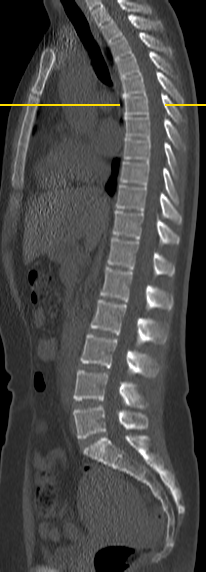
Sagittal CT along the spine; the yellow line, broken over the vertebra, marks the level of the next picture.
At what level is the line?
Level: T6.
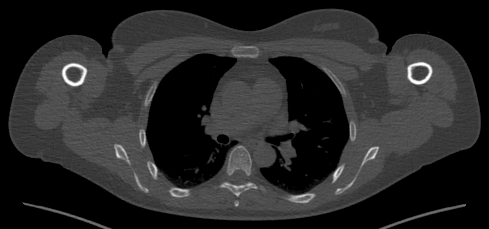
CT, axial slice, bone window.
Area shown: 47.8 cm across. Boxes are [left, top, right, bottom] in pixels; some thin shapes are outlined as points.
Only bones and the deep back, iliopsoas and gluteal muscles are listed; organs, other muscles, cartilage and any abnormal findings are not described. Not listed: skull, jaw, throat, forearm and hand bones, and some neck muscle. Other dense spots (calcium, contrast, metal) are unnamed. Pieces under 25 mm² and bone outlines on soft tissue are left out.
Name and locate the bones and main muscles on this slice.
[{"structure": "T6 vertebra", "location": "[227, 146, 251, 174] and [220, 183, 257, 196]"}, {"structure": "left 3rd rib", "location": "[323, 68, 345, 94]"}, {"structure": "left 4th rib", "location": "[350, 121, 356, 140]"}, {"structure": "left 5th rib", "location": "[332, 165, 343, 182]"}, {"structure": "left 6th rib", "location": "[283, 194, 314, 202]"}, {"structure": "right 3rd rib", "location": "[144, 81, 155, 105]"}, {"structure": "right 4th rib", "location": "[140, 129, 145, 147]"}, {"structure": "right 5th rib", "location": "[147, 161, 155, 179]"}, {"structure": "right 6th rib", "location": "[169, 188, 191, 197]"}, {"structure": "sternum", "location": "[232, 46, 258, 57]"}, {"structure": "left humerus", "location": "[407, 61, 432, 84]"}, {"structure": "right humerus", "location": "[61, 62, 87, 86]"}, {"structure": "left scapula", "location": "outline 372,146 378,147 374,158 362,166 355,180 348,188 336,193 335,191 338,188 346,186 353,179 365,154"}, {"structure": "right scapula", "location": "[114, 144, 148, 191]"}, {"structure": "left deep back muscles", "location": "[241, 191, 271, 207]"}, {"structure": "right deep back muscles", "location": "[201, 189, 232, 205]"}]